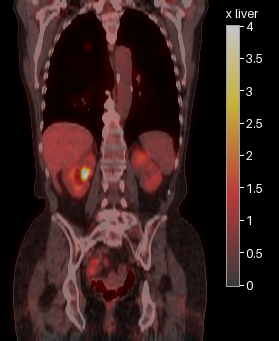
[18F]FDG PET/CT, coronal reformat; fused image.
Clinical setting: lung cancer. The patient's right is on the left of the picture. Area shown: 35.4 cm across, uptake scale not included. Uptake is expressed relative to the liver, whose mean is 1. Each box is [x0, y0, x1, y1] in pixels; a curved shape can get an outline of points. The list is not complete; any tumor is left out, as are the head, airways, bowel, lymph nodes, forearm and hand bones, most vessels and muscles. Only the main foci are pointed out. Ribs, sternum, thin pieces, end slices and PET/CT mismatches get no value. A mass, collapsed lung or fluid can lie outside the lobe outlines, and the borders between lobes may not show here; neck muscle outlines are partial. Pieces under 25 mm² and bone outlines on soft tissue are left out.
The plane lies in the middle of the trunk.
[{"structure": "left kidney", "location": "[131, 150, 161, 193]", "uptake": "mean uptake 1.1 times the liver's"}, {"structure": "right kidney", "location": "[62, 156, 95, 196]", "uptake": "mean uptake 1.2 times the liver's"}, {"structure": "liver", "location": "[43, 122, 92, 193]", "uptake": "here 1.0 times the whole liver's mean"}, {"structure": "left lower lobe", "location": "[124, 66, 178, 149]", "uptake": "mean uptake 0.2 times the liver's"}, {"structure": "right lower lobe", "location": "[43, 63, 112, 146]", "uptake": "mean uptake 0.2 times the liver's"}, {"structure": "left upper lobe", "location": "[116, 9, 173, 77]", "uptake": "mean uptake 0.1 times the liver's"}, {"structure": "right upper lobe", "location": "[47, 13, 108, 90]", "uptake": "mean uptake 0.1 times the liver's"}, {"structure": "spleen", "location": "[139, 131, 173, 174]", "uptake": "mean uptake 0.7 times the liver's"}, {"structure": "aorta", "location": "[116, 47, 131, 121]", "uptake": "mean uptake 0.6 times the liver's"}, {"structure": "left gluteus maximus", "location": "[163, 250, 186, 340]", "uptake": "mean uptake 0.3 times the liver's"}, {"structure": "right gluteus maximus", "location": "[29, 260, 55, 340]", "uptake": "mean uptake 0.3 times the liver's"}, {"structure": "left gluteus medius", "location": "[152, 225, 167, 277]", "uptake": "mean uptake 0.2 times the liver's"}, {"structure": "right gluteus medius", "location": "[46, 222, 66, 271]", "uptake": "mean uptake 0.3 times the liver's"}, {"structure": "left psoas", "location": "[127, 163, 137, 205]"}, {"structure": "right psoas", "location": "[86, 166, 99, 215]", "uptake": "mean uptake 0.3 times the liver's"}, {"structure": "left ilium", "location": "outline 154,216 166,216 166,218 165,221 160,222 150,241 149,268 143,268 140,260 137,259 138,250 144,240 145,225", "uptake": "mean uptake 0.5 times the liver's"}, {"structure": "left hip bone", "location": "[138, 282, 154, 331]", "uptake": "mean uptake 0.4 times the liver's"}, {"structure": "right hip bone", "location": "outline 52,216 61,216 70,225 75,237 80,238 83,247 82,259 74,272 74,281 78,294 78,309 85,322 82,331 74,321 71,321 66,312 67,300 62,288 68,274 70,244 60,225 52,221", "uptake": "mean uptake 0.5 times the liver's"}, {"structure": "sacrum", "location": "[81, 222, 143, 256]", "uptake": "mean uptake 0.5 times the liver's"}, {"structure": "left clavicle", "location": "[154, 0, 165, 5]"}, {"structure": "right clavicle", "location": "[53, 0, 65, 5]"}, {"structure": "left humerus", "location": "[181, 0, 191, 8]"}, {"structure": "right humerus", "location": "[31, 0, 38, 5]"}, {"structure": "left scapula", "location": "outline 166,0 171,6 180,6 183,13 183,18 180,19 180,33 186,66 184,83 182,83 184,66 181,58 178,31 172,19 168,18 167,15 163,15 160,8", "uptake": "mean uptake 0.4 times the liver's"}, {"structure": "right scapula", "location": "outline 51,3 56,3 59,6 59,12 54,18 49,19 43,31 41,49 36,63 38,87 35,87 34,53 40,33 40,22 37,18 37,13 42,6 50,6", "uptake": "mean uptake 0.4 times the liver's"}, {"structure": "vertebrae (parts of 14 levels)", "location": "[99, 0, 104, 2] and [110, 0, 115, 2] and [113, 0, 128, 8] and [89, 3, 102, 12] and [102, 13, 118, 27] and [106, 25, 117, 37] and [108, 38, 115, 43] and [108, 100, 113, 105] and [106, 106, 118, 118] and [105, 119, 121, 130] and [102, 131, 125, 146] and [101, 147, 124, 162] and [102, 163, 124, 180] and [103, 181, 107, 190] and [119, 181, 123, 190] and [121, 197, 126, 205] and [102, 200, 107, 205] and [106, 210, 116, 215] and [97, 213, 119, 224] and [121, 213, 137, 221]", "uptake": "mean uptake 0.6 times the liver's"}, {"structure": "right ribs", "location": "[80, 6, 88, 12] and [64, 22, 69, 27] and [55, 34, 58, 43] and [49, 47, 52, 55] and [45, 63, 49, 68] and [44, 72, 47, 77] and [42, 84, 45, 93] and [42, 100, 44, 108] and [40, 122, 42, 130] and [39, 144, 41, 152] and [45, 169, 48, 177]"}, {"structure": "left ribs", "location": "[129, 3, 134, 5] and [149, 16, 156, 21] and [160, 28, 165, 33] and [167, 41, 171, 49] and [171, 56, 175, 62] and [174, 66, 178, 74] and [176, 81, 180, 90] and [179, 97, 181, 105] and [179, 116, 181, 124] and [179, 135, 181, 143] and [176, 160, 177, 168]"}]
On PET there is increased uptake at [80, 166, 89, 180], in or next to the right kidney (peak above 4 times the liver's mean, the top of the scale).